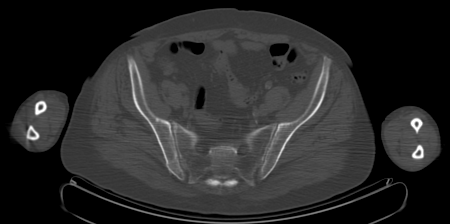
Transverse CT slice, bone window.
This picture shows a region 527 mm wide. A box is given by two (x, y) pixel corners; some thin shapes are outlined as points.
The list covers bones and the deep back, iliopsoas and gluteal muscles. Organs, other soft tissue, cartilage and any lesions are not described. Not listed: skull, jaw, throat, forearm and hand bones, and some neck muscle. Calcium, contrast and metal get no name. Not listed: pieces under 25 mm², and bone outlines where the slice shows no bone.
Pelvis.
Structures:
Left ilium: outline (324, 57) (330, 59) (330, 64) (320, 106) (291, 135) (272, 170) (262, 178) (261, 167) (276, 126) (294, 120) (308, 107) (321, 77)
Right ilium: outline (129, 56) (135, 62) (148, 107) (160, 118) (171, 123) (171, 133) (182, 171) (178, 178) (168, 170) (152, 128) (135, 106) (127, 60)
Sacrum: (173, 125)-(274, 186)
Left deep back muscles: (235, 185)-(247, 193)
Right deep back muscles: (192, 182)-(214, 192)
Left gluteus maximus: (260, 148)-(344, 197)
Right gluteus maximus: outline (99, 141) (119, 143) (145, 156) (179, 183) (184, 193) (157, 188) (105, 160) (95, 149) (95, 144)
Left gluteus medius: outline (343, 83) (348, 84) (352, 92) (346, 135) (327, 145) (284, 159) (286, 149) (331, 111)
Right gluteus medius: outline (108, 71) (113, 76) (114, 95) (119, 110) (129, 121) (153, 138) (158, 147) (157, 153) (145, 151) (125, 140) (105, 137) (96, 130) (94, 115) (98, 85) (101, 77)
Left gluteus minimus: outline (332, 70) (339, 76) (334, 100) (318, 121) (305, 126) (324, 100)
Right gluteus minimus: outline (120, 64) (125, 68) (130, 97) (144, 125) (129, 115) (120, 101) (116, 79) (116, 69)
Left iliopsoas: outline (319, 64) (320, 76) (305, 108) (293, 119) (279, 120) (277, 113) (264, 103) (266, 93) (273, 88) (282, 87) (292, 101) (307, 86)
Right iliopsoas: (140, 66)-(182, 117)